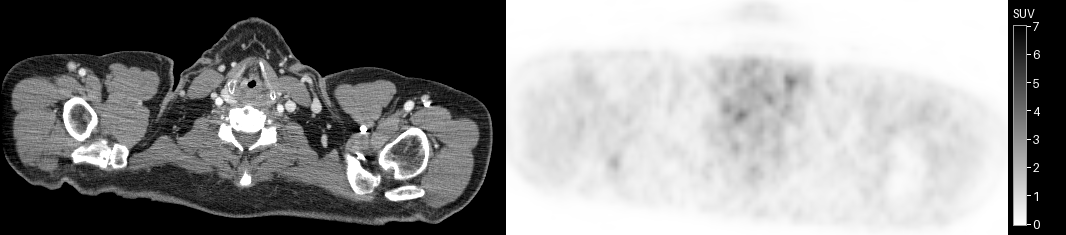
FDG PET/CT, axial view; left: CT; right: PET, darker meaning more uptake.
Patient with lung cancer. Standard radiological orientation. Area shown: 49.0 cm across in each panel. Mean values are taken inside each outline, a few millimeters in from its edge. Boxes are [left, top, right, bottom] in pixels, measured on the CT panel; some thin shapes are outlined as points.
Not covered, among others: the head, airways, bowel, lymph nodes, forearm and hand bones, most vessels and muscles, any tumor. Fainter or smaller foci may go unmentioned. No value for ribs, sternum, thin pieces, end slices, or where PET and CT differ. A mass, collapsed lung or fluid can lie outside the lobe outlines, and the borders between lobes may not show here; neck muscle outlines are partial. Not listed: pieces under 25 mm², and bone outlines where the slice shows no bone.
Level of the middle cervical spine.
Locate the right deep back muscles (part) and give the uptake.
At [204, 144, 234, 170]; SUVmean about 1.1.
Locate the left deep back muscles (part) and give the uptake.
At [252, 148, 283, 176]; SUVmean about 1.2.
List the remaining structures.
Right clavicle: [109, 145, 128, 167]; SUVmean about 0.9
Right scapula: [71, 139, 110, 166]; SUVmean about 0.9
Cervical vertebrae (parts of three levels): [230, 106, 261, 125] and [230, 115, 244, 129] and [249, 116, 264, 131] and [219, 124, 243, 149] and [249, 127, 275, 149] and [241, 176, 249, 183]; SUVmean about 2.0
Left scapula: [387, 183, 422, 201]; SUVmean about 0.4
Right thyroid lobe: [221, 88, 231, 102]
Right humerus: [63, 97, 97, 145]; SUVmean about 1.1
Left humerus: [379, 128, 428, 181]; SUVmean about 0.5
Left clavicle: [345, 155, 378, 192]; SUVmean about 0.7